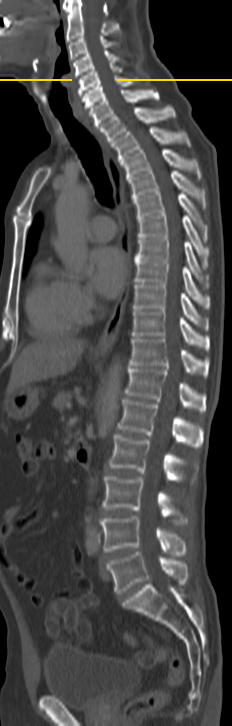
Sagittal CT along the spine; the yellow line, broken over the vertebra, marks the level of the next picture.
The line crosses the C5 vertebral body.
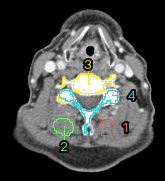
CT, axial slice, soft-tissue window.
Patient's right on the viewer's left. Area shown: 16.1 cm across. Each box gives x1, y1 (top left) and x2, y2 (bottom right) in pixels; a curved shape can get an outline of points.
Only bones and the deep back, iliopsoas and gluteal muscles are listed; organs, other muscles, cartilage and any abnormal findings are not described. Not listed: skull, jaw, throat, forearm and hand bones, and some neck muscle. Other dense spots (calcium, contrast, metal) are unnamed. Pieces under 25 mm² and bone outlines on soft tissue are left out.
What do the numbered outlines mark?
1: left deep back muscles (part)
2: right deep back muscles (part)
3: C5 vertebra
4: C6 vertebra